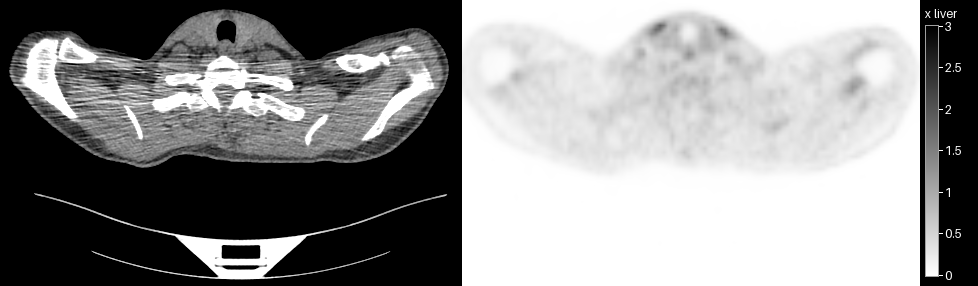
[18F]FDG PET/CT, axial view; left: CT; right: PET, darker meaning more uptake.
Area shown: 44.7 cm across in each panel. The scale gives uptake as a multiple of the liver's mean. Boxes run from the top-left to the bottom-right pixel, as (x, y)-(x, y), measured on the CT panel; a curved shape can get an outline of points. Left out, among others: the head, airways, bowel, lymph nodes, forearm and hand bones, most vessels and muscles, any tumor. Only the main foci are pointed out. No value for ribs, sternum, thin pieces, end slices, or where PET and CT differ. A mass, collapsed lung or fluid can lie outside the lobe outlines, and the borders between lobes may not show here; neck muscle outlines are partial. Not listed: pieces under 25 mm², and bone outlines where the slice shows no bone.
Level of the thoracic inlet.
Anatomy and uptake:
- Left lobe of the thyroid: (236, 23)-(250, 46)
- Right lobe of the thyroid: (202, 20)-(219, 45)
- Left paraspinal muscles: (233, 114)-(264, 145); about 0.5 x liver
- Right paraspinal muscles: (186, 109)-(221, 141); about 0.5 x liver
- Left clavicle: (336, 53)-(389, 71); about 0.4 x liver
- Right clavicle: (58, 39)-(97, 62); about 0.3 x liver
- Left scapula: outline (402, 46) (409, 46) (419, 54) (431, 85) (394, 112) (376, 135) (363, 139) (392, 97) (407, 85) (391, 59) (394, 51) and (307, 117)-(326, 142); about 0.2 x liver
- Right scapula: (22, 39)-(76, 119) and (126, 109)-(141, 137); about 0.2 x liver
- Vertebrae (parts of three levels): (208, 57)-(236, 68) and (197, 71)-(242, 107) and (234, 91)-(264, 115) and (206, 92)-(216, 99) and (186, 94)-(207, 110); about 0.7 x liver
- Right ribs: (165, 74)-(202, 84) and (152, 92)-(193, 110)
- Left ribs: (244, 71)-(293, 90) and (257, 93)-(304, 119)
There is a focus of increased uptake in the lower neck, right of the midline, next to the right lobe of the thyroid (up to 1.8 x liver), at (191, 24)-(202, 32). A focus of increased uptake lies in the lower neck, left of the midline, at (257, 28)-(265, 35); up to 1.6 x liver.